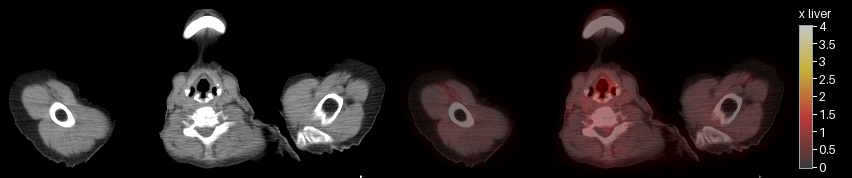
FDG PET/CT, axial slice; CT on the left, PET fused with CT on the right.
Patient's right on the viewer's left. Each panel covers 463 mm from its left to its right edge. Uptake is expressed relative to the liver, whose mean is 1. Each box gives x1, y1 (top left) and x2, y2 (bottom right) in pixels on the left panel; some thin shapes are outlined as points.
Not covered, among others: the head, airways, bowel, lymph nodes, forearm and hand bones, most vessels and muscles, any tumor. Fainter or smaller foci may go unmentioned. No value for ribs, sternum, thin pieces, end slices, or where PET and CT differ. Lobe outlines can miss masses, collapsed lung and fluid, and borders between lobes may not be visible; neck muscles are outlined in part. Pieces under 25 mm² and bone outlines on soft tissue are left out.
Level of the lower cervical spine.
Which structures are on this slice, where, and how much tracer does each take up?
[{"structure": "left deep back muscles (part)", "location": "x1=215 y1=138 x2=233 y2=156", "uptake": "mean uptake 0.5 times the liver's"}, {"structure": "right deep back muscles (part)", "location": "x1=180 y1=140 x2=200 y2=155"}, {"structure": "left clavicle", "location": "x1=299 y1=134 x2=303 y2=141"}, {"structure": "left humerus", "location": "x1=315 y1=93 x2=342 y2=123", "uptake": "mean uptake 0.2 times the liver's"}, {"structure": "right humerus", "location": "x1=50 y1=103 x2=73 y2=126", "uptake": "mean uptake 0.1 times the liver's"}, {"structure": "left scapula", "location": "x1=305 y1=126 x2=329 y2=141"}, {"structure": "cervical vertebrae (parts of three levels)", "location": "x1=197 y1=107 x2=210 y2=112 and x1=190 y1=109 x2=227 y2=126 and x1=200 y1=122 x2=233 y2=140 and x1=185 y1=128 x2=195 y2=132 and x1=184 y1=131 x2=199 y2=137 and x1=203 y1=140 x2=212 y2=144", "uptake": "mean uptake 0.6 times the liver's"}]